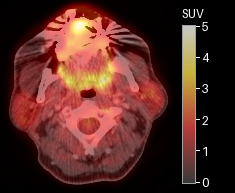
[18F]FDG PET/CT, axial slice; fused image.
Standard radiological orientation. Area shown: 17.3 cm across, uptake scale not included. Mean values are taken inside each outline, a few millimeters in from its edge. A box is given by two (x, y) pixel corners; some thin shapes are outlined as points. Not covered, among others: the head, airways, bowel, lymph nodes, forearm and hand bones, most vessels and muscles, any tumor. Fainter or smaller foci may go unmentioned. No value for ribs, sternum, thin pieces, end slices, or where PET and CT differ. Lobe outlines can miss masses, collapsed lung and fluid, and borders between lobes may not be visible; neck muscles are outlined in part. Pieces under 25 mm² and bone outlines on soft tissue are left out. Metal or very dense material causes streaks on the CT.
Level of the upper cervical spine.
Cervical vertebra, outline (87, 100) (98, 107) (99, 117) (106, 113) (106, 109) (120, 109) (120, 113) (110, 118) (113, 123) (95, 143) (93, 153) (85, 153) (84, 143) (59, 117) (60, 111) (68, 104) (77, 109), SUVmean 1.7.
Focal uptake at the level of the upper neck, over 4 cm in front of the spine, near the midline, at (68, 19)-(90, 44): peak SUV 4.7 in this picture. Focal uptake at the level of the upper neck, near the midline, in front of the spine, at (59, 63)-(113, 89): peak SUV 4.3 in this picture.